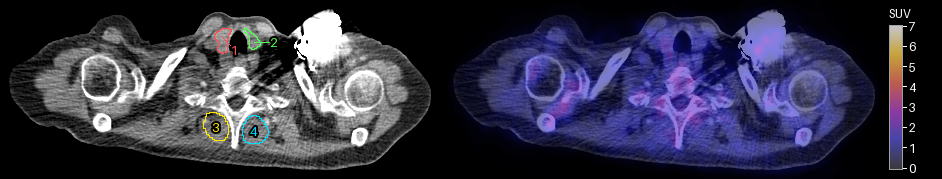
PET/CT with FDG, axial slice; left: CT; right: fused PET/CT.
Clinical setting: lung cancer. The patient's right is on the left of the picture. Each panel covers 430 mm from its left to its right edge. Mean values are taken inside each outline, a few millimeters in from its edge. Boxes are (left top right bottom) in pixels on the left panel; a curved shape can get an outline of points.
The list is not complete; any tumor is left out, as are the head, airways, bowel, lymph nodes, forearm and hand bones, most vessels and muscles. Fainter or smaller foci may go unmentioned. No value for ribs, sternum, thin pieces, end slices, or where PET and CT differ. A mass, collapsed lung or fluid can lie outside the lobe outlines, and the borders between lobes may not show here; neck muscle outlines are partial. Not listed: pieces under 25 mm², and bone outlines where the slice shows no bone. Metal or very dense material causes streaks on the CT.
Level of the thoracic inlet.
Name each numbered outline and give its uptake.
1: right thyroid lobe, SUVmean about 1.7
2: left thyroid lobe
3: right deep back muscles, SUVmean about 1.5
4: left deep back muscles, SUVmean about 1.4
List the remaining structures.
Left clavicle: outline 297,65 302,66 305,71 318,99 319,109 305,94 297,76 293,73; SUVmean about 1.5
Right clavicle: outline 183,48 184,53 163,83 148,98 143,99 167,58; SUVmean about 1.2
Left humerus: (344 70 382 115); SUVmean about 0.7
Right humerus: (81 55 120 101); SUVmean about 1.0
Left scapula: (318 87 357 116) and (351 128 367 145); SUVmean about 1.5
Right scapula: (112 73 146 103) and (93 113 110 131); SUVmean about 1.8
Vertebrae (parts of three levels): (232 67 244 71) and (220 72 264 94) and outline 223,93 227,93 225,102 234,112 245,106 248,100 245,95 261,99 271,107 270,111 257,109 245,116 237,129 236,146 232,146 231,123 225,113 202,106 203,99; SUVmean about 2.1
Right rib: (185 93 205 105)
Left rib: (267 97 288 106)